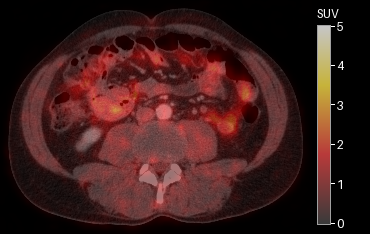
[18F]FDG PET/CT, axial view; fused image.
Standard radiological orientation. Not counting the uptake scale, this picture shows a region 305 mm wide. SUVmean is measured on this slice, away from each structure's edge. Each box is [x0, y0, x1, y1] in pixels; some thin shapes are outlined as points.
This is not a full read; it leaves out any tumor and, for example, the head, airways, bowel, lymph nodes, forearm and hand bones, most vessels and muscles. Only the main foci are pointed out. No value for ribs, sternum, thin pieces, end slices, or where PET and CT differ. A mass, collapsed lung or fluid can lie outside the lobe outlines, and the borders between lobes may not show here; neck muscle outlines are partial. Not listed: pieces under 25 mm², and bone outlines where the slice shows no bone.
The slice passes through the abdomen.
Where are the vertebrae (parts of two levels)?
At [139, 163, 147, 173] and [171, 163, 181, 173] and [140, 171, 156, 184] and [164, 171, 179, 185] and [157, 186, 161, 202].
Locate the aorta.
At [156, 105, 170, 118].
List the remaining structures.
Left psoas: [184, 122, 215, 159]; SUVmean about 1.2
Inferior vena cava: [136, 108, 153, 121]
Right psoas: [99, 123, 135, 164]; SUVmean about 1.0
Right deep back muscles: [91, 176, 153, 216]; SUVmean about 0.7
Right kidney: [76, 128, 99, 150]
Left deep back muscles: [168, 171, 226, 213]; SUVmean about 0.7